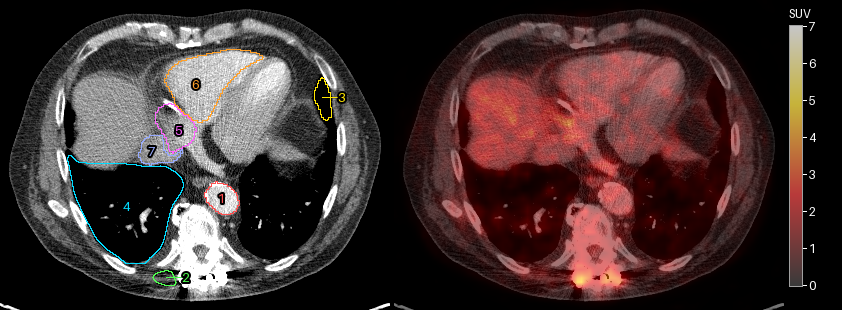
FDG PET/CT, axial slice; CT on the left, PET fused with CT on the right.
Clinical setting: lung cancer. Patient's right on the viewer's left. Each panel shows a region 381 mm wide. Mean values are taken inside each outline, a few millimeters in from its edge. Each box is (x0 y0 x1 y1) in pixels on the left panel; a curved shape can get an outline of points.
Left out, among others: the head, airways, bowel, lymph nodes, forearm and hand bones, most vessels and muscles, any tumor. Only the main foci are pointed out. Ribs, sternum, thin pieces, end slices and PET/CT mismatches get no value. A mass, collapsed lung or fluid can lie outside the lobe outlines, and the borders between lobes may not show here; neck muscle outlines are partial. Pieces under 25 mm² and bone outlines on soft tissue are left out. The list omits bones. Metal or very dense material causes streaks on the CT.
Lower chest and upper abdomen.
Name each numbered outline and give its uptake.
1: aorta, SUVmean 2.0
2: right deep back muscles, SUVmean 1.1
3: left upper lobe
4: right lower lobe, SUVmean 0.8
5: right atrium, SUVmean 2.6
6: right ventricle, SUVmean 1.6
7: inferior vena cava, SUVmean 1.9
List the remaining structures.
Liver: (72 75 148 158); SUVmean 2.2
Left lower lobe: (238 118 336 259); SUVmean 0.7
Right middle lobe: (64 104 73 145)
Myocardium: outline 263,58 276,58 287,64 291,72 290,94 262,145 247,159 232,159 212,140 208,120 228,84 241,70; SUVmean 1.2
Left ventricle: (224 66 284 142); SUVmean 1.3
Left deep back muscles: (234 269 250 280)